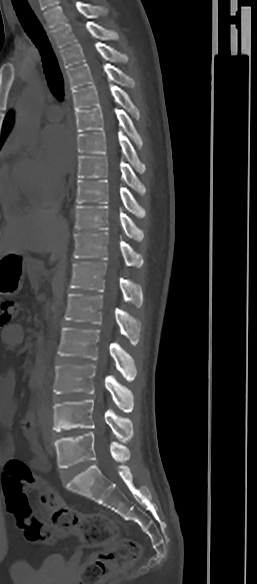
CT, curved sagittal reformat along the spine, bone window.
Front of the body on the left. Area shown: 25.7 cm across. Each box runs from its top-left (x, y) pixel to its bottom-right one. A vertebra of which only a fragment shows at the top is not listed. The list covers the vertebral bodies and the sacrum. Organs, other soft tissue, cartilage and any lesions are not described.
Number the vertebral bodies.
[{"structure": "T1", "location": "(45, 6) to (64, 23)"}, {"structure": "T2", "location": "(55, 24) to (74, 41)"}, {"structure": "T3", "location": "(64, 42) to (83, 63)"}, {"structure": "T4", "location": "(67, 64) to (91, 85)"}, {"structure": "T5", "location": "(73, 84) to (99, 107)"}, {"structure": "T6", "location": "(75, 107) to (103, 129)"}, {"structure": "T7", "location": "(77, 130) to (106, 151)"}, {"structure": "T8", "location": "(78, 154) to (107, 175)"}, {"structure": "T9", "location": "(77, 180) to (107, 201)"}, {"structure": "T10", "location": "(75, 204) to (107, 227)"}, {"structure": "T11", "location": "(75, 232) to (107, 257)"}, {"structure": "T12", "location": "(72, 262) to (106, 288)"}, {"structure": "L1", "location": "(66, 294) to (102, 321)"}, {"structure": "L2", "location": "(59, 326) to (99, 355)"}, {"structure": "L3", "location": "(55, 364) to (94, 391)"}, {"structure": "L4", "location": "(55, 399) to (92, 428)"}, {"structure": "L5", "location": "(56, 432) to (96, 466)"}, {"structure": "sacrum and coccyx", "location": "(66, 464) to (166, 563)"}]